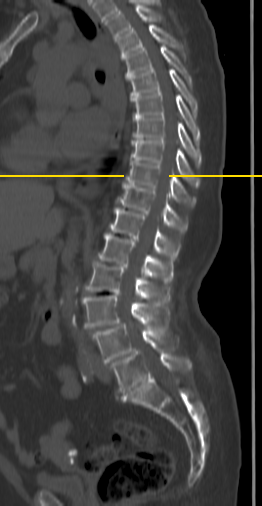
The yellow line on this side view shows where the following axial slice lies.
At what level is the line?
Level: T10.
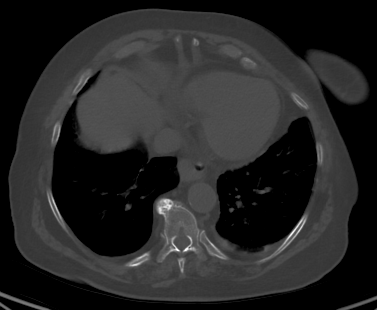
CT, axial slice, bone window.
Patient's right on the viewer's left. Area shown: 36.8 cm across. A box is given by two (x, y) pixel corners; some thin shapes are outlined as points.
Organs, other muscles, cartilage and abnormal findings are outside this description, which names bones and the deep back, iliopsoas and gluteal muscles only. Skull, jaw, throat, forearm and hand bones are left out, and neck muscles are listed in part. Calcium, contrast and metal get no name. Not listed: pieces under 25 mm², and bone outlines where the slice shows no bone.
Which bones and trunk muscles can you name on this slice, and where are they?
On this slice:
- Part of T9: (177, 258)-(184, 271)
- T10 vertebra: (157, 202)-(201, 261)
- Left 7th rib: (293, 94)-(307, 109)
- Left 8th rib: (317, 144)-(322, 165)
- Left 9th rib: outline (304, 216) (306, 217) (305, 221) (295, 237) (278, 254) (257, 264) (256, 262) (268, 257) (283, 243)
- Left 10th rib: (199, 231)-(226, 258)
- Right 7th rib: (72, 76)-(88, 94)
- Right 8th rib: (51, 123)-(59, 147)
- Right 9th rib: (47, 191)-(69, 235)
- Right 10th rib: (126, 252)-(150, 266)
- Left deep back muscles: (186, 257)-(229, 276)
- Right deep back muscles: (136, 258)-(176, 278)